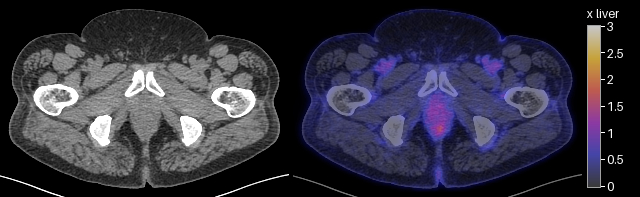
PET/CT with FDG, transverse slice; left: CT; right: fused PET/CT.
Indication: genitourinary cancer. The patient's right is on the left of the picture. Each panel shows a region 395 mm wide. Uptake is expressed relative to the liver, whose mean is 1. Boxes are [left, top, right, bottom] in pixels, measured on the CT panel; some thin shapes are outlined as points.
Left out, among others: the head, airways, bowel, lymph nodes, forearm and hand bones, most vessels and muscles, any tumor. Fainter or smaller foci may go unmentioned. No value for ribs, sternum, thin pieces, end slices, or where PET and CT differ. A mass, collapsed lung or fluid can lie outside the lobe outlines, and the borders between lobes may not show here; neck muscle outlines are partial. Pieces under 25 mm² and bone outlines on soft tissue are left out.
Pelvic level.
| Structure | Location | Uptake |
|---|---|---|
| left gluteus maximus | [159, 115, 263, 169] | mean uptake 0.2 times the liver's |
| right gluteus maximus | [29, 114, 131, 173] | mean uptake 0.2 times the liver's |
| left iliopsoas | [212, 70, 224, 84] | mean uptake 0.2 times the liver's |
| right iliopsoas | [66, 71, 79, 84] | mean uptake 0.2 times the liver's |
| left ischium | [180, 116, 201, 145] | mean uptake 0.1 times the liver's |
| left pubic body | [146, 72, 164, 97] | mean uptake 0.3 times the liver's |
| right ischium | [90, 115, 111, 145] | mean uptake 0.1 times the liver's |
| right pubic body | [125, 70, 143, 96] | mean uptake 0.3 times the liver's |
| left femur | [211, 86, 254, 116] | mean uptake 0.1 times the liver's |
| right femur | [34, 84, 78, 115] | mean uptake 0.2 times the liver's |